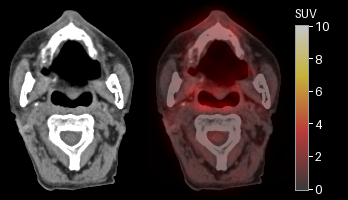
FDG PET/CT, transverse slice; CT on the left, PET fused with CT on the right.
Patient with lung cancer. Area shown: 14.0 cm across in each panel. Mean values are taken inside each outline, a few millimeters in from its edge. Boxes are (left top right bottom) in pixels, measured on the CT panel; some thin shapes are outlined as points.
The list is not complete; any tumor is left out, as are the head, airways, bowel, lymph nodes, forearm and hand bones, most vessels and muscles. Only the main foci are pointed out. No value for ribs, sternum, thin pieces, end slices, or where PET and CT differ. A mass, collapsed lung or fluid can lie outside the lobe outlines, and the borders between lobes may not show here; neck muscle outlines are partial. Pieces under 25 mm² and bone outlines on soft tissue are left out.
Level of the upper cervical spine.
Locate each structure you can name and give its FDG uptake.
Cervical vertebra: (47 114 93 169); SUVmean 0.5
A focus of increased uptake lies at the level of the upper neck, right of the midline, next to the spine, at (48 102 68 109); peak SUV 3.6 in this picture. Focal uptake at the level of the upper neck, near the midline, next to the spine, at (70 103 83 109): peak SUV 3.1 in this picture. Focal uptake at the level of the upper neck, right of the midline, in front of the spine, at (42 86 53 95): peak SUV 3.0 in this picture.